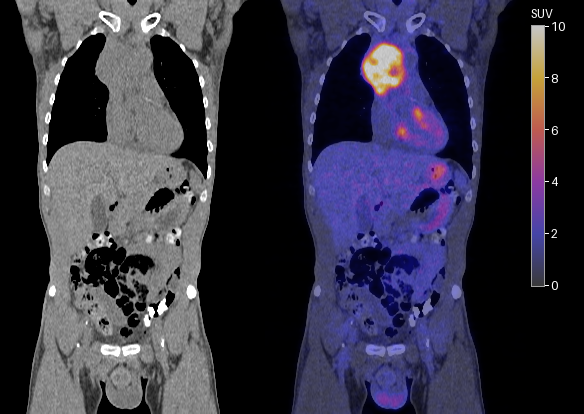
[18F]FDG PET/CT, coronal reformat; left: CT; right: fused PET/CT.
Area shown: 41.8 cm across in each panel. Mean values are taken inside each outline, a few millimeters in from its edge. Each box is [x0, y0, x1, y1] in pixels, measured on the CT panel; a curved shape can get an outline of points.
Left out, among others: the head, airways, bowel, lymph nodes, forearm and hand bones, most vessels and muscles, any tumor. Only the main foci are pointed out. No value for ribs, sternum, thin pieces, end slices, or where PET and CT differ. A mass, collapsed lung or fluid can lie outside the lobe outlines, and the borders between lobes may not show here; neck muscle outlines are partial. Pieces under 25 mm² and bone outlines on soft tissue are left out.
The plane lies in the middle of the trunk.
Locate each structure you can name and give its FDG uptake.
Gallbladder, [90, 197, 106, 231], SUVmean about 1.8. Liver, [48, 140, 173, 252], SUVmean about 2.0. Left lower lobe, [171, 146, 206, 175], SUVmean about 0.3. Right lower lobe outline 50,120 61,120 62,122 85,127 105,135 105,138 66,141 54,150 46,162 46,157 48,156 48,146 46,144 50,134: SUVmean about 0.3. Right middle lobe, [51, 94, 108, 134], SUVmean about 0.4. Left upper lobe [150, 36, 206, 151]: SUVmean about 0.5. The right upper lobe is at [54, 34, 108, 102], SUVmean about 0.4. Pancreas outline 148,185 155,185 152,194 138,209 133,209 120,226 114,228 111,221 113,215 118,213 123,200 137,195: SUVmean about 1.9. The stomach is at [156, 161, 185, 186] and [151, 199, 184, 226], SUVmean about 3.8. The left thyroid lobe is at [132, 2, 140, 18]. Right thyroid lobe: [122, 0, 131, 18]. The myocardium is at outline 152,105 157,105 171,112 183,129 183,141 171,151 151,149 144,145 137,136 136,124 138,122 141,132 160,148 170,148 180,138 179,129 174,120 169,115 152,111 150,108, SUVmean about 3.5. The right atrium is at [106, 97, 134, 139], SUVmean about 1.6. The left ventricle is at [137, 107, 179, 147], SUVmean about 3.0. The aorta is at [139, 52, 152, 70] and [124, 88, 140, 102], SUVmean about 1.6. The left external iliac or femoral artery is at [155, 322, 167, 355]. Right external iliac or femoral artery at [80, 318, 86, 334]. The right femoral artery is at [75, 343, 79, 355]. Left femoral vein, [152, 335, 160, 353], SUVmean about 1.5. Right external iliac or femoral vein: [81, 328, 89, 353]. The pulmonary artery is at [139, 77, 162, 102], SUVmean about 1.7. The left iliopsoas is at [163, 300, 188, 353], SUVmean about 1.1. The right iliopsoas is at [54, 302, 79, 353], SUVmean about 1.0. Left pubic bone near the pubic tubercle [122, 345, 139, 357]: SUVmean about 1.7. Left ilium: [187, 285, 196, 299]. The right pubic bone near the pubic tubercle is at [100, 345, 119, 355], SUVmean about 1.7. The right ilium is at [48, 285, 54, 295]. Left clavicle, [141, 13, 159, 33], SUVmean about 1.2. Right clavicle, [99, 11, 119, 31], SUVmean about 1.4. Right ribs: [92, 30, 96, 35] and [76, 41, 80, 48] and [62, 58, 66, 65] and [55, 75, 59, 85] and [50, 94, 54, 104] and [45, 112, 49, 123] and [43, 135, 47, 143] and [43, 161, 47, 169] and [43, 185, 49, 190]. The left ribs are at [161, 30, 168, 36] and [180, 45, 184, 51] and [193, 60, 197, 66] and [199, 77, 203, 87] and [203, 97, 206, 108] and [205, 118, 209, 128] and [207, 140, 211, 151] and [207, 165, 209, 177] and [200, 191, 206, 199].
Increased uptake in the chest, right of the midline, next to the right upper lobe and the aorta covers [95, 39, 143, 91] (peak over SUV 10, where the scale ends). Focal uptake in the chest, left of the midline, next to the aorta, at [143, 47, 145, 50]: peak SUV 2.7 in this picture.